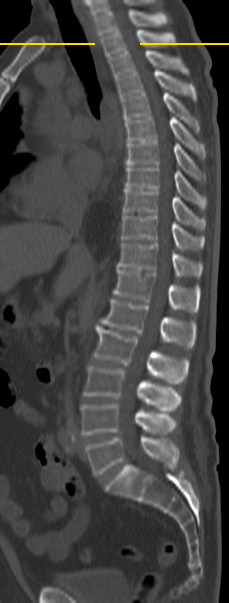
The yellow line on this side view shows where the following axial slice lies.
The line crosses the T2 vertebral body.
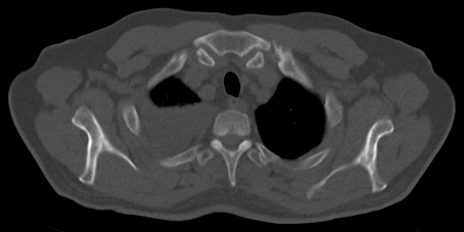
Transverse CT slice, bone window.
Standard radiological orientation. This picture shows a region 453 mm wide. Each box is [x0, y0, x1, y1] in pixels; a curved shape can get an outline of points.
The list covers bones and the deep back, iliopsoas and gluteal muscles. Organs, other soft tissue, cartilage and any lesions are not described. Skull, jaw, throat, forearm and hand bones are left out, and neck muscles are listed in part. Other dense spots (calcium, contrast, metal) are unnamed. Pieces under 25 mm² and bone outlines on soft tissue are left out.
[{"structure": "T2", "location": "[213, 109, 249, 134] and outline 210,143 223,146 228,151 235,151 239,146 249,146 238,157 234,171 234,185 228,179 224,157"}, {"structure": "part of T3", "location": "[248, 149, 264, 165] and [198, 149, 212, 164] and [239, 140, 251, 145] and [212, 140, 221, 145]"}, {"structure": "left rib 1", "location": "outline 276,48 292,55 295,65 303,72 311,87 282,73"}, {"structure": "left rib 2", "location": "[325, 95, 341, 127]"}, {"structure": "left rib 3", "location": "[295, 149, 328, 168] and [255, 143, 281, 164]"}, {"structure": "right rib 1", "location": "outline 184,52 186,56 180,70 161,77 154,85 147,87 151,78 164,68 162,65 167,65 173,57 178,57"}, {"structure": "right rib 2", "location": "[124, 106, 140, 134]"}, {"structure": "right rib 3", "location": "[161, 146, 198, 165]"}, {"structure": "sternum", "location": "[196, 30, 265, 56]"}, {"structure": "left clavicle", "location": "[246, 50, 264, 68]"}, {"structure": "right clavicle", "location": "[196, 47, 214, 66]"}, {"structure": "left scapula", "location": "outline 385,116 394,126 393,131 377,143 377,171 385,186 373,191 367,171 360,165 353,165 336,171 309,196 307,192 316,183 354,158 370,126"}, {"structure": "right scapula", "location": "outline 81,106 93,112 115,145 148,176 133,169 125,159 106,153 98,159 93,183 80,180 88,137 72,123 71,118"}, {"structure": "left paraspinal muscles", "location": "[238, 159, 267, 185]"}, {"structure": "right paraspinal muscles", "location": "[195, 157, 226, 182]"}]